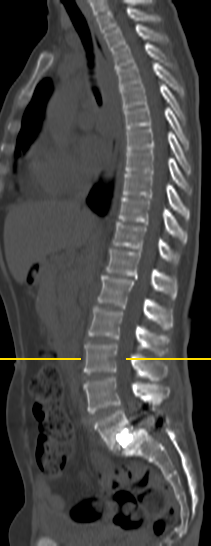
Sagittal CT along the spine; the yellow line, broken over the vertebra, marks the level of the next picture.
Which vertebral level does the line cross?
Level: L3.
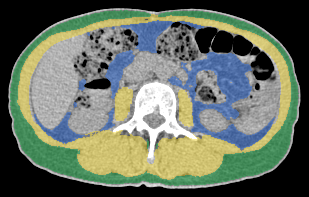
CT, axial slice, soft-tissue window, with three tissues tinted.
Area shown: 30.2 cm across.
Tissue areas on this L3 slice:
Green: subcutaneous fat, 74 cm²
Blue: visceral fat, 54 cm²
Yellow: skeletal muscle, 99 cm²